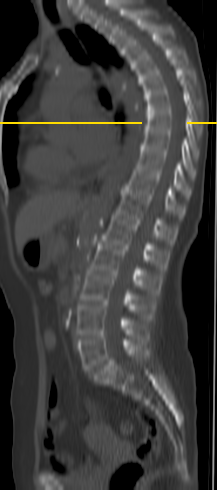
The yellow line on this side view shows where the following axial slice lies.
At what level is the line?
The line runs through the body of T8.
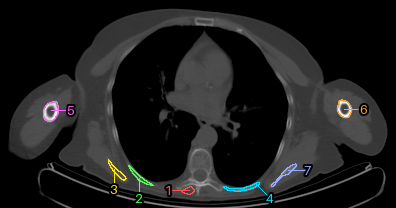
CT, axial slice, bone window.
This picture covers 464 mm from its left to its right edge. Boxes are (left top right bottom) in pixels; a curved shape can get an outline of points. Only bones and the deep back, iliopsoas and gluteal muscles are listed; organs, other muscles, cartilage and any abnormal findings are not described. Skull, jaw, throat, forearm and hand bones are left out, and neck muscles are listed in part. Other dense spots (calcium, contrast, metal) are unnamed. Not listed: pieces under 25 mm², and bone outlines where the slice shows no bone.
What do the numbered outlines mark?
1: right deep back muscles
2: right 8th rib
3: right scapula
4: left 8th rib
5: right humerus
6: left humerus
7: left scapula
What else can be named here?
Part of T7: (196 186 200 193)
T8 vertebra: outline 196,149 203,149 209,154 209,177 218,184 220,190 208,184 189,184 180,189 176,187 192,175 189,161
Left 3rd rib: (239 30 257 44)
Left 4th rib: (277 73 286 85)
Left 5th rib: (287 95 292 104)
Left 6th rib: (286 117 291 130)
Left 7th rib: (276 141 283 160)
Right 4th rib: (120 46 133 59)
Right 5th rib: (108 79 113 91)
Right 6th rib: (108 103 111 115)
Right 7th rib: (113 126 118 144)
Sternum: (194 17 213 25)
Left deep back muscles: (202 187 220 196)